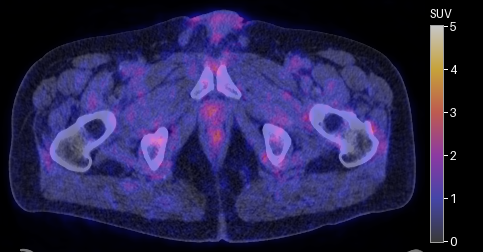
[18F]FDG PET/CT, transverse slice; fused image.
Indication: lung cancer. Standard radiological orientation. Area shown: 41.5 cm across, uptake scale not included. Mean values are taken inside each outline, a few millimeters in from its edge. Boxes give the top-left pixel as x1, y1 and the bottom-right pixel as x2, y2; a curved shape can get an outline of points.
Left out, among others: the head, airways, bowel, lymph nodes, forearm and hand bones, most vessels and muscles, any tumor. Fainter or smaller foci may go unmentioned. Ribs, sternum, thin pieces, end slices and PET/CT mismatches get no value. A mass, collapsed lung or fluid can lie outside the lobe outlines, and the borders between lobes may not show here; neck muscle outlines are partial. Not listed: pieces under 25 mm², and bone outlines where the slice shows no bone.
The slice passes through the pelvis.
Left femoral artery at x1=302 y1=60 x2=309 y2=66. Right femoral artery: x1=121 y1=62 x2=129 y2=70. Left gluteus maximus, x1=239 y1=168 x2=378 y2=219, SUVmean 0.7. Right gluteus maximus, x1=47 y1=173 x2=201 y2=219, SUVmean 0.7. Left iliopsoas, x1=313 y1=65 x2=349 y2=104, SUVmean 0.9. The right iliopsoas is at x1=82 y1=73 x2=113 y2=104, SUVmean 1.0. The left ischium is at x1=262 y1=123 x2=290 y2=167, SUVmean 1.3. The left pubic bone is at x1=216 y1=63 x2=240 y2=99, SUVmean 1.3. Right ischium x1=141 y1=128 x2=167 y2=170: SUVmean 1.5. The right pubic body is at x1=191 y1=67 x2=214 y2=99, SUVmean 1.3. Left femur, x1=308 y1=103 x2=378 y2=166, SUVmean 0.8. Right femur x1=50 y1=110 x2=116 y2=171: SUVmean 0.6.